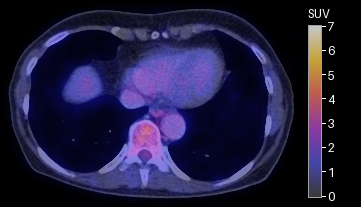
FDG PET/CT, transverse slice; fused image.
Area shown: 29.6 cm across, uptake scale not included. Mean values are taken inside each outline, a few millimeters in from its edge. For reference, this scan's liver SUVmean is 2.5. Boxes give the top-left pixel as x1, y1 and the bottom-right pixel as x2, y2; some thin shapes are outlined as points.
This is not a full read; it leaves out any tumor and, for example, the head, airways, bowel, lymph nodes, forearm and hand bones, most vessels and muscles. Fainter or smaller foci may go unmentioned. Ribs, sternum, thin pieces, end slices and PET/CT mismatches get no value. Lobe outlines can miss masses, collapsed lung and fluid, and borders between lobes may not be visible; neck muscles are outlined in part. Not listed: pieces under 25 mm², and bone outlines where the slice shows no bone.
Level of the lung bases and upper abdomen.
On this slice:
- Liver: x1=68 y1=69 x2=100 y2=98
- Lower lobe of the left lung: x1=168 y1=64 x2=267 y2=180; mean SUV 0.5, well below the liver
- Lower lobe of the right lung: x1=30 y1=55 x2=146 y2=171; mean SUV 0.5, well below the liver
- Middle lobe of the right lung: x1=44 y1=30 x2=120 y2=58; mean SUV 0.3, well below the liver
- Upper lobe of the left lung: x1=214 y1=32 x2=260 y2=69
- Heart muscle: outline 201,47 212,47 224,58 226,71 220,88 201,105 192,108 171,105 164,94 168,81 185,59; mean SUV 1.5, below the liver
- Right atrium: x1=122 y1=69 x2=146 y2=91
- Left ventricle: x1=179 y1=53 x2=220 y2=97; mean SUV 1.6, below the liver
- Right ventricle: x1=136 y1=47 x2=200 y2=92; mean SUV 1.7, below the liver
- Aorta: x1=162 y1=113 x2=186 y2=140; mean SUV 1.9, below the liver
- IVC: x1=121 y1=90 x2=144 y2=108; mean SUV 1.9, below the liver
- Left paraspinal muscles: x1=148 y1=169 x2=189 y2=189; mean SUV 0.9
- Right paraspinal muscles: x1=102 y1=167 x2=140 y2=185; mean SUV 1.1
- Vertebrae (parts of two levels): x1=125 y1=119 x2=167 y2=171 and x1=141 y1=169 x2=147 y2=183; mean SUV 2.9
- Right ribs: x1=45 y1=32 x2=67 y2=46 and x1=27 y1=58 x2=36 y2=74 and x1=24 y1=95 x2=29 y2=114 and x1=101 y1=145 x2=127 y2=172 and x1=39 y1=149 x2=73 y2=175
- Left ribs: x1=253 y1=49 x2=266 y2=63 and x1=265 y1=78 x2=272 y2=92 and x1=265 y1=116 x2=270 y2=135 and x1=161 y1=147 x2=187 y2=179 and x1=216 y1=163 x2=252 y2=185